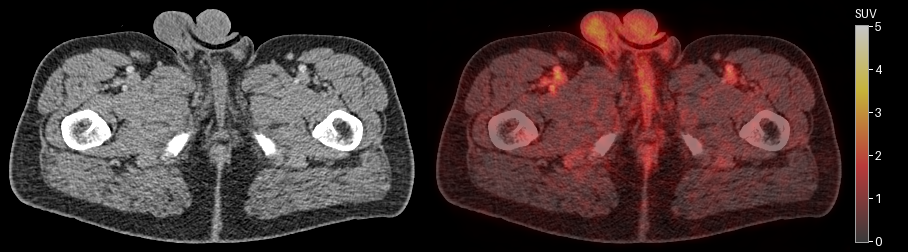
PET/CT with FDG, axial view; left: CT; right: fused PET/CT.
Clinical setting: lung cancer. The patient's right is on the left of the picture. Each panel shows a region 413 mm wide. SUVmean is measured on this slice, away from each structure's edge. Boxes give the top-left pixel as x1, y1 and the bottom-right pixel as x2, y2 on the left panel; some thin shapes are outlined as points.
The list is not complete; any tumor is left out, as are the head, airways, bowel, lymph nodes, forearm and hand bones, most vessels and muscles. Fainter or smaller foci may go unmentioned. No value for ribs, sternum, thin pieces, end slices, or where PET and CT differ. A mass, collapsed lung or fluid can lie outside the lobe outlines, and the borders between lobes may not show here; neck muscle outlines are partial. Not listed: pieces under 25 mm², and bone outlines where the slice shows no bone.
Pelvis.
[{"structure": "left gluteus maximus", "location": "x1=249 y1=156 x2=385 y2=216", "uptake": "SUVmean 0.5"}, {"structure": "right gluteus maximus", "location": "x1=48 y1=154 x2=187 y2=213", "uptake": "SUVmean 0.5"}, {"structure": "left iliopsoas", "location": "x1=320 y1=99 x2=325 y2=105"}, {"structure": "right iliopsoas", "location": "x1=98 y1=100 x2=107 y2=111"}, {"structure": "left ischium", "location": "x1=254 y1=132 x2=276 y2=155"}, {"structure": "right ischium", "location": "x1=166 y1=132 x2=188 y2=155"}, {"structure": "left femur", "location": "x1=313 y1=110 x2=362 y2=151", "uptake": "SUVmean 0.7"}, {"structure": "right femur", "location": "x1=61 y1=109 x2=110 y2=150", "uptake": "SUVmean 0.8"}]